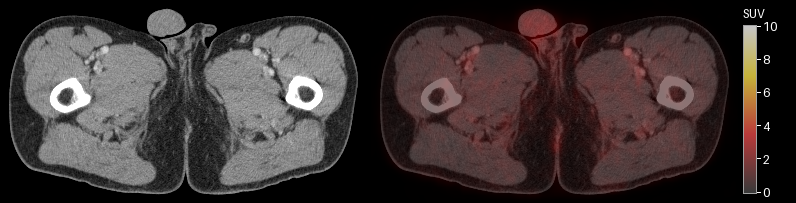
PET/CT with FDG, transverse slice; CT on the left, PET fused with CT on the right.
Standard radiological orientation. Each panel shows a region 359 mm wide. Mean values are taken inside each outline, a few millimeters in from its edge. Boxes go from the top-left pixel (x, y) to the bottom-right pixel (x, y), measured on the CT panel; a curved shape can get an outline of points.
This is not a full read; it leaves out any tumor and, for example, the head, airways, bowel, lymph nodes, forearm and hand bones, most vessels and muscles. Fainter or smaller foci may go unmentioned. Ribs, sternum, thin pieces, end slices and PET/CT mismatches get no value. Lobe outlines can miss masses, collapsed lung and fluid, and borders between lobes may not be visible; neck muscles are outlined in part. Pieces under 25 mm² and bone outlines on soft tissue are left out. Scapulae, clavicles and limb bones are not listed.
Upper thighs.
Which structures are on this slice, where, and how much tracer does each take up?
Structures:
- Left gluteus maximus: (226, 121) to (321, 180); mean SUV 0.7
- Right gluteus maximus: (45, 124) to (150, 180); mean SUV 0.6